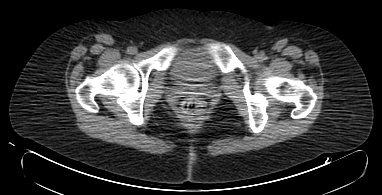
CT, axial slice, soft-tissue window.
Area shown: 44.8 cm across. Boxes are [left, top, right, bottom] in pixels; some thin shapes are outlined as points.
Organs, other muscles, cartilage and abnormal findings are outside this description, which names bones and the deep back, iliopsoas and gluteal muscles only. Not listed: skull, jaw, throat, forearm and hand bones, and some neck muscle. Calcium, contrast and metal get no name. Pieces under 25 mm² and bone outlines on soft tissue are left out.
Pelvis.
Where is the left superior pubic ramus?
At [218, 45, 243, 72].
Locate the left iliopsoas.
At [271, 58, 291, 74].
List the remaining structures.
Right gluteus maximus: [76, 111, 169, 153]
Right femur: [76, 63, 139, 111]
Right acetabulum, superior pubic ramus and ischium: outline 166,48 168,65 165,69 155,70 149,76 141,108 143,121 141,124 134,124 117,100 142,84 141,75 134,64 151,58
Right iliopsoas: [100, 49, 120, 63]
Left ischium: [243, 82, 267, 132]
Left femur: [264, 75, 316, 118]
Left gluteus maximus: [210, 121, 307, 155]